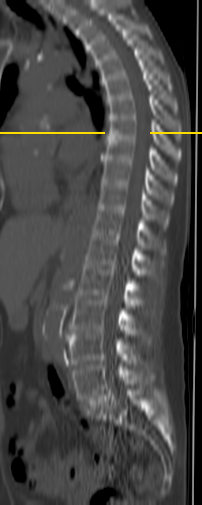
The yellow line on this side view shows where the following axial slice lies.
The line crosses the T8 vertebral body.
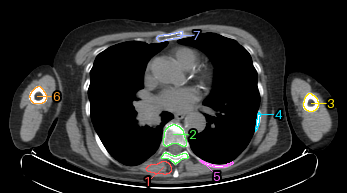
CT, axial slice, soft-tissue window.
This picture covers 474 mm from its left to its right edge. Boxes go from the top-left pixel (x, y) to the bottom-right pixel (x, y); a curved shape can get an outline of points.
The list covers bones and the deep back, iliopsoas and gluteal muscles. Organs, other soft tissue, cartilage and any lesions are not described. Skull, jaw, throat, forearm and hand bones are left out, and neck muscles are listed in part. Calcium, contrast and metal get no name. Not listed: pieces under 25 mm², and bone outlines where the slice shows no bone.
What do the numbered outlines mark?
1: right paraspinal muscles
2: T8
3: left humerus
4: left rib 8
5: left rib 9
6: right humerus
7: sternum
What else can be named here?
Part of T7: (174, 170) to (177, 176)
Left rib 5: (245, 46) to (252, 54)
Left rib 6: (254, 63) to (260, 73)
Left rib 7: (258, 83) to (262, 95)
Right rib 4: (94, 48) to (105, 55)
Right rib 5: (86, 64) to (91, 72)
Right rib 6: (84, 80) to (89, 91)
Right rib 7: (86, 102) to (89, 115)
Right rib 8: (95, 135) to (113, 161)
Left paraspinal muscles: (179, 161) to (204, 173)